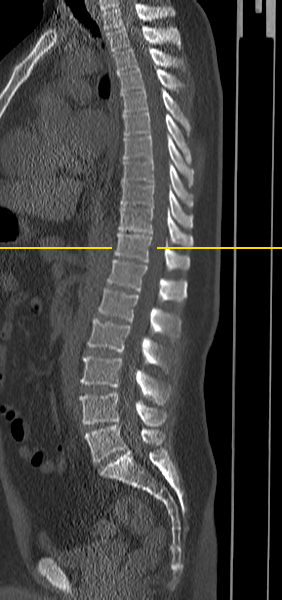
The yellow line on this side view shows where the following axial slice lies.
The line runs through the body of T11.
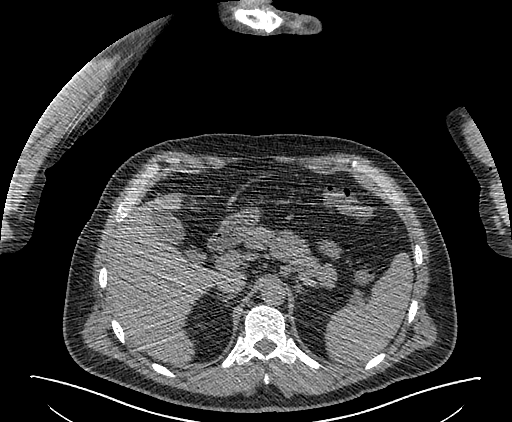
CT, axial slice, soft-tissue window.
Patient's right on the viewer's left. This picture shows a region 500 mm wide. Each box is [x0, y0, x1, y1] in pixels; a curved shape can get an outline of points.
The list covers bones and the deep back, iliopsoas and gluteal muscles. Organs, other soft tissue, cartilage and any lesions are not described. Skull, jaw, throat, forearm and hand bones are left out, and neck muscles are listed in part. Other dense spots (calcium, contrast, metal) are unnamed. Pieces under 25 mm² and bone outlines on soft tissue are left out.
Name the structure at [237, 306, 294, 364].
T11 vertebra.
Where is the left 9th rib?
At [409, 301, 416, 322].
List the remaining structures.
Right 9th rib: [112, 320, 123, 342]
Right 10th rib: [152, 365, 173, 376]
Right 11th rib: [222, 339, 244, 367]
Left deep back muscles: [271, 361, 333, 393]
Right deep back muscles: [194, 361, 260, 391]
Left 10th rib: [366, 354, 384, 368]
Right 8th rib: [100, 268, 105, 287]
Left 11th rib: [287, 339, 319, 367]
Left 8th rib: [415, 246, 420, 262]